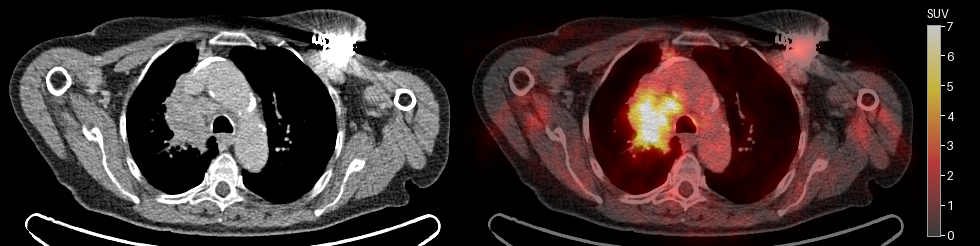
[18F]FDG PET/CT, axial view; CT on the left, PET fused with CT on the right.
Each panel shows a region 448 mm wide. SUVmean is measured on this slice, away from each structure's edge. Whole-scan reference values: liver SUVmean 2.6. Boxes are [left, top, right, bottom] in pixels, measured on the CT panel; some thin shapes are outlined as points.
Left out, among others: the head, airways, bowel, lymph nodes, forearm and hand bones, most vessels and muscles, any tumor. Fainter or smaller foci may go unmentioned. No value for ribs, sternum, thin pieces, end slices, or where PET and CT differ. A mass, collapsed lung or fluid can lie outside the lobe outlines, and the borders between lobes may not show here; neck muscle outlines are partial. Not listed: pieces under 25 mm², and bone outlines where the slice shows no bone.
Chest.
Outlined structures:
Left lower lobe: [242, 171, 301, 202]; SUVmean about 0.4, well below the liver
Right lower lobe: [145, 159, 210, 193]; SUVmean about 1.0, well below the liver
Left upper lobe: [231, 46, 335, 193]; SUVmean about 0.6, well below the liver
Right upper lobe: [126, 45, 196, 173]; SUVmean about 0.6, well below the liver
Aorta: [208, 65, 267, 172]; SUVmean about 1.8, below the liver
Left deep back muscles: [225, 203, 258, 221]; SUVmean about 1.1
Right deep back muscles: [188, 202, 218, 218]; SUVmean about 1.1
Left humerus: [394, 88, 415, 110]; SUVmean about 1.1
Right humerus: [46, 67, 70, 95]; SUVmean about 0.7
Left scapula: outline 354,160 363,161 362,168 348,177 335,204 325,212 316,214 322,200 328,197 334,200 336,198 335,194 340,190
Right scapula: outline 94,128 100,133 109,171 116,176 117,183 123,189 128,193 130,191 137,198 137,202 129,196 127,198 112,182 103,164 103,156 98,145 89,140 84,133 84,129 90,131
Sternum: [213, 31, 255, 49]
Vertebrae (parts of two levels): [210, 154, 236, 172] and outline 234,171 235,190 246,199 231,202 222,209 210,199 200,199 191,204 190,200 196,194 210,187 211,174
Right ribs: [137, 46, 169, 84] and [120, 117, 125, 141] and [128, 159, 139, 179] and outline 206,173 207,184 186,201 159,201 162,196 176,196 198,186 204,180
Left ribs: [328, 88, 338, 110] and [336, 133, 341, 158] and [311, 171, 330, 196] and [237, 176, 250, 192]
Increased uptake in the chest, right of the midline, next to the aorta covers [165, 89, 220, 150] (peak over SUV 7, where the scale ends).